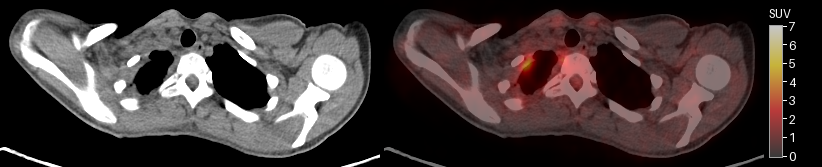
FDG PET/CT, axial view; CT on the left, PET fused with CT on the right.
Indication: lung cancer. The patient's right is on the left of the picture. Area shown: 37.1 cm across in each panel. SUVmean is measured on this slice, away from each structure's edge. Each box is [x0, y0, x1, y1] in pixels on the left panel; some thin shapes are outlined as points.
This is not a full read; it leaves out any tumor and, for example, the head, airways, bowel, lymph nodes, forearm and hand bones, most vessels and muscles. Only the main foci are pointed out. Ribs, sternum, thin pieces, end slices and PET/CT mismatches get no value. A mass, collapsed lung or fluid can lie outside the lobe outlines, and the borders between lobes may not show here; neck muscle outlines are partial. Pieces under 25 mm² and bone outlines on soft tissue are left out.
The slice passes through the thoracic inlet.
Left upper lobe, [207, 45, 267, 107], SUVmean 0.3. Right upper lobe: [135, 51, 170, 91]. Left deep back muscles [198, 100, 223, 124]: SUVmean 0.6. Right deep back muscles, [159, 96, 187, 119], SUVmean 0.7. Left clavicle: [230, 27, 255, 50]. Right clavicle at [82, 24, 116, 46]. Left humerus [311, 54, 346, 92]: SUVmean 0.4. Left scapula outline 310,82 329,92 329,96 314,105 315,122 303,142 293,146 303,126 302,118 297,115 276,120 293,112 294,100: SUVmean 0.8. Right scapula outline 33,20 38,20 43,28 37,51 73,82 82,86 87,84 83,62 92,68 95,89 99,97 111,106 113,121 102,121 92,115 64,82 26,58 22,51 23,36 and [56, 32, 82, 52]: SUVmean 0.6. The vertebrae (parts of two levels) are at [177, 55, 207, 73] and [162, 74, 213, 106], SUVmean 1.5. Right ribs at [128, 56, 138, 65] and [159, 74, 176, 91] and [114, 82, 124, 91] and [122, 99, 137, 108]. The left ribs are at [239, 52, 255, 65] and [208, 73, 211, 82] and [267, 74, 277, 87] and [267, 97, 277, 110] and [225, 102, 258, 121].
There is a focus of increased uptake in the chest, right of the midline, next to the right upper lobe and a right rib (peak SUV 4.3 in this picture), at [136, 56, 149, 72]. A focus of increased uptake lies in the lower neck or upper chest, near the midline, next to the spine, at [176, 56, 181, 62]; peak SUV 3.0 in this picture. At the edge of a vertebra, degenerative change or muscle can take up FDG; infection, inflammation or a tumor can look the same.